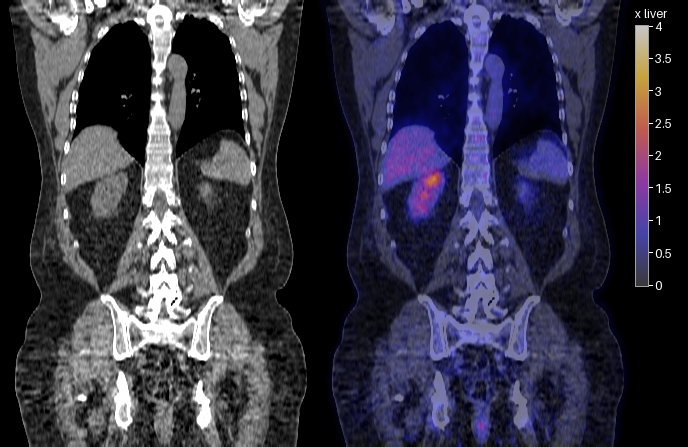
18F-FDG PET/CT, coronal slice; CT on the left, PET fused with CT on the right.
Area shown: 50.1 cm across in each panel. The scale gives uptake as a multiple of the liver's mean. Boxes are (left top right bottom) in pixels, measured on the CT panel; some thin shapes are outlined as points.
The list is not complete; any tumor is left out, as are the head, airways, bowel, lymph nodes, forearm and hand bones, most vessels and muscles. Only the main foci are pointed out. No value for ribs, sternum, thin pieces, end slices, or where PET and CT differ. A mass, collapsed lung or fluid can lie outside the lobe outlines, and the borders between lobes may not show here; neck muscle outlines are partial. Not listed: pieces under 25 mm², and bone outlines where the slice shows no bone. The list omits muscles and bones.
The plane lies in the back part of the trunk.
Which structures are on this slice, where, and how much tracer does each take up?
| Structure | Location | Uptake |
|---|---|---|
| left kidney | (200 184 210 196) | - |
| right kidney | (91 172 127 215) | about 1.6 x liver |
| liver | (65 125 132 190) | here 1.1 times the whole liver's mean |
| lower lobe of the left lung | (177 66 244 155) | about 0.3 x liver |
| lower lobe of the right lung | (75 72 150 165) | about 0.4 x liver |
| upper lobe of the left lung | (172 16 234 71) | about 0.3 x liver |
| upper lobe of the right lung | (83 22 149 83) | about 0.3 x liver |
| spleen | (200 141 250 187) | about 0.7 x liver |
| aorta | (168 53 187 127) | about 0.8 x liver |
Increased uptake in or close to the right kidney lies at (104 194 108 196) and (108 175 121 187); highest among them: up to 2.8 x liver.